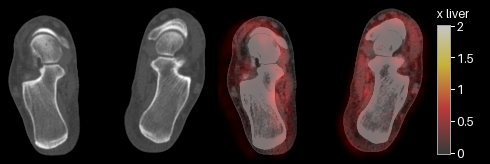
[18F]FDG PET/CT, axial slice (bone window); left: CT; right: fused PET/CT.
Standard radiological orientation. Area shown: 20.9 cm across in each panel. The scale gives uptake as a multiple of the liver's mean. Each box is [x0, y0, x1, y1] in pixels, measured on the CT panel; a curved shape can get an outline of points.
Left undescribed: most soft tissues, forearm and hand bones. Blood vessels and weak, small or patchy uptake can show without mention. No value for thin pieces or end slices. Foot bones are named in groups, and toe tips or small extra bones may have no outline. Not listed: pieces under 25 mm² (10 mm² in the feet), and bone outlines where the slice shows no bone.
The slice passes through the ankles or feet.
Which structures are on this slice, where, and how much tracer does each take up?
Structures:
Left tarsal bones: [139, 18, 191, 143]; about 0.1 x liver
Right tarsal bones: [22, 27, 67, 149]; about 0.1 x liver